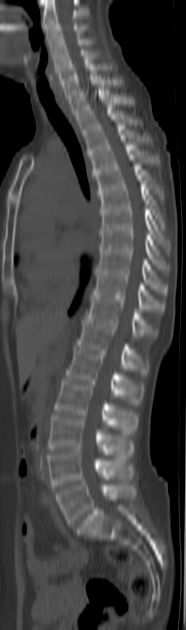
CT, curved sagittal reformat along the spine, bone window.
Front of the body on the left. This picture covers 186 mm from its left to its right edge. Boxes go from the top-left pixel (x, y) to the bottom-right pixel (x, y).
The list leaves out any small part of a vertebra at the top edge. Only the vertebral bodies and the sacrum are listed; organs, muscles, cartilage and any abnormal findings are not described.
The vertebral bodies shown are:
- C2: (42, 0) to (57, 29) (only partly shown)
- C3: (46, 25) to (61, 40)
- C4: (50, 40) to (65, 54)
- C5: (54, 55) to (69, 69)
- C6: (58, 65) to (76, 81)
- C7: (63, 80) to (80, 94)
- T1: (71, 95) to (87, 111)
- T2: (77, 114) to (98, 130)
- T3: (85, 133) to (105, 150)
- T4: (92, 150) to (115, 170)
- T5: (97, 170) to (123, 194)
- T6: (101, 190) to (129, 209)
- T7: (102, 210) to (131, 229)
- T8: (102, 235) to (132, 251)
- T9: (98, 255) to (130, 274)
- T10: (96, 275) to (127, 299)
- T11: (89, 300) to (119, 324)
- T12: (80, 325) to (111, 349)
- L1: (69, 353) to (102, 379)
- L2: (55, 385) to (91, 414)
- L3: (50, 420) to (83, 444)
- L4: (48, 455) to (82, 484)
- L5: (58, 485) to (93, 520)
- Sacrum and coccyx: (77, 505) to (164, 619)